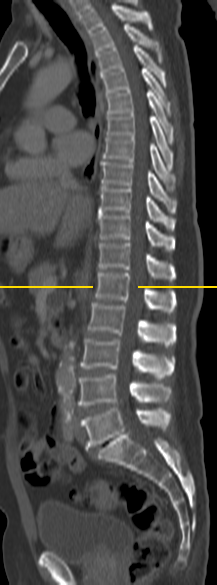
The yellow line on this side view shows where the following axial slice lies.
Level: L1.
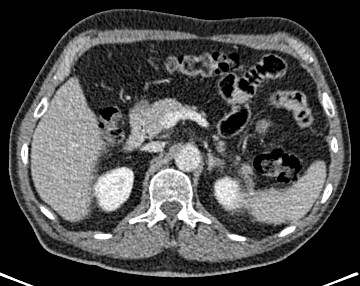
CT, axial slice, soft-tissue window.
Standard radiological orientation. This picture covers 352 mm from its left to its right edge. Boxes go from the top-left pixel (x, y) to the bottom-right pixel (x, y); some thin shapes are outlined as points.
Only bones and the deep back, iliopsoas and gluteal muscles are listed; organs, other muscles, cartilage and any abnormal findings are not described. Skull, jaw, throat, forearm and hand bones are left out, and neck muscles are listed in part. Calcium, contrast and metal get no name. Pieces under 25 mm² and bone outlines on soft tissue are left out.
| Structure | Location |
|---|---|
| L1 vertebra | (129, 169) to (210, 226) |
| left 8th rib | (323, 93) to (333, 115) |
| left 9th rib | (331, 138) to (336, 151) |
| left 10th rib | (322, 184) to (332, 202) |
| left 11th rib | (280, 227) to (295, 235) |
| left 12th rib | (229, 235) to (245, 240) |
| right 9th rib | (34, 98) to (47, 115) |
| right 10th rib | (22, 144) to (27, 161) |
| right 11th rib | (40, 207) to (51, 217) |
| right 12th rib | (94, 235) to (110, 238) |
| left deep back muscles | (179, 226) to (245, 258) |
| right deep back muscles | (102, 226) to (167, 255) |